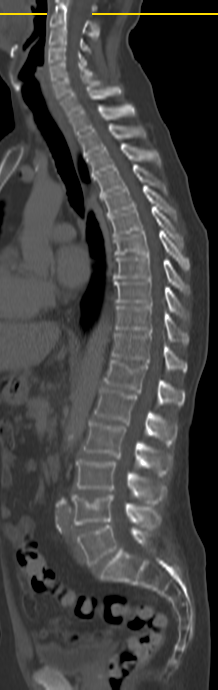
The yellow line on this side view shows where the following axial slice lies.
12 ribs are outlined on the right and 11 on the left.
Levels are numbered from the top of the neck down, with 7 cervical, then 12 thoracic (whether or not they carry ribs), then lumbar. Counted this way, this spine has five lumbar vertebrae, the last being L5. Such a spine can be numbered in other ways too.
Level: C2.
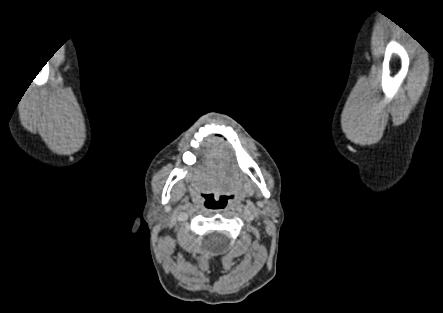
Transverse CT slice, soft-tissue window.
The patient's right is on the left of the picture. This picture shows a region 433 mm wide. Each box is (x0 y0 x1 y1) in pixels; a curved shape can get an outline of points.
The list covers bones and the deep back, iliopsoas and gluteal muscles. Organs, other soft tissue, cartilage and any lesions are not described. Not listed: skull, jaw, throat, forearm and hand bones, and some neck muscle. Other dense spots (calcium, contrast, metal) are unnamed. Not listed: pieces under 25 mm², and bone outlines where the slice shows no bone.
The C2 vertebra is at (192 215 242 237). The left humerus is at (382 42 407 101). Right humerus: (35 68 48 86).